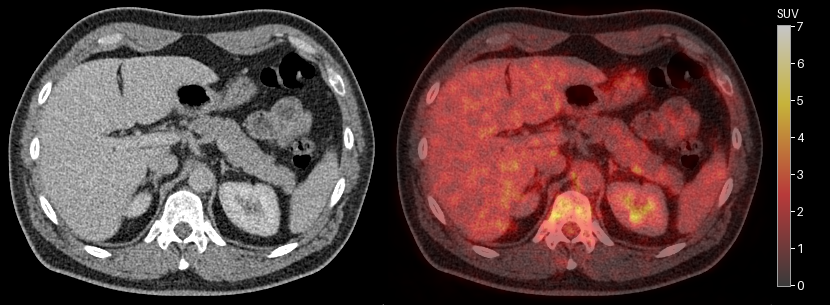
FDG PET/CT, axial slice; left: CT; right: fused PET/CT.
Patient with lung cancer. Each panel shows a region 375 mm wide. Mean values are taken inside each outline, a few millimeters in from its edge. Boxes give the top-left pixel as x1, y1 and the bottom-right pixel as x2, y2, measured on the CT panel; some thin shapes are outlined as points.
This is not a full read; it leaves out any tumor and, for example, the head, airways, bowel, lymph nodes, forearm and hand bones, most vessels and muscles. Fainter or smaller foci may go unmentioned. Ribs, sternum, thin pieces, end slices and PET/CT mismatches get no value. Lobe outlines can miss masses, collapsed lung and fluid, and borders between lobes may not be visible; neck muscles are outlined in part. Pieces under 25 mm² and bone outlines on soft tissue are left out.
Abdomen.
| Structure | Location | Uptake |
|---|---|---|
| left adrenal | x1=220 y1=160 x2=236 y2=175 | - |
| right adrenal | x1=142 y1=174 x2=162 y2=190 | - |
| left kidney | x1=218 y1=182 x2=279 y2=235 | mean SUV 2.7 |
| right kidney | x1=126 y1=194 x2=150 y2=216 | - |
| liver | x1=40 y1=56 x2=217 y2=241 | mean SUV 2.2 |
| pancreas | outline 202,114 236,122 246,137 253,140 263,153 273,157 275,165 293,171 293,187 285,192 278,185 232,164 226,155 231,148 224,139 202,135 189,127 | mean SUV 1.9 |
| spleen | x1=288 y1=146 x2=338 y2=233 | mean SUV 2.0 |
| stomach with its contents | x1=175 y1=76 x2=257 y2=115 | mean SUV 1.4 |
| aorta | x1=188 y1=166 x2=214 y2=192 | mean SUV 1.9 |
| IVC | x1=148 y1=154 x2=177 y2=173 | mean SUV 2.0 |
| portal or splenic vein | x1=103 y1=133 x2=177 y2=150 and x1=217 y1=139 x2=230 y2=153 | mean SUV 2.0 |
| left paraspinal muscles | x1=189 y1=247 x2=256 y2=278 | mean SUV 0.7 |
| right paraspinal muscles | x1=115 y1=245 x2=177 y2=273 | mean SUV 0.8 |
| vertebrae (parts of two levels) | x1=158 y1=191 x2=207 y2=252 and x1=178 y1=259 x2=187 y2=269 | mean SUV 3.3 |
| right ribs | x1=38 y1=83 x2=50 y2=104 and x1=31 y1=139 x2=37 y2=159 and x1=41 y1=197 x2=56 y2=222 and x1=146 y1=221 x2=161 y2=241 and x1=86 y1=247 x2=110 y2=256 | - |
| left ribs | x1=329 y1=76 x2=344 y2=95 and x1=345 y1=130 x2=351 y2=149 and x1=331 y1=179 x2=344 y2=205 and x1=204 y1=222 x2=224 y2=244 and x1=268 y1=243 x2=296 y2=256 | - |
On PET there is increased uptake at x1=243 y1=211 x2=252 y2=220 and x1=254 y1=205 x2=262 y2=212, in or next to the left kidney (highest among them: SUV up to 4.9 here).